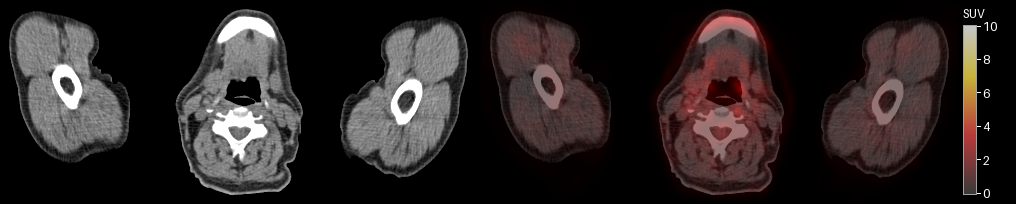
18F-FDG PET/CT, axial view; CT on the left, PET fused with CT on the right.
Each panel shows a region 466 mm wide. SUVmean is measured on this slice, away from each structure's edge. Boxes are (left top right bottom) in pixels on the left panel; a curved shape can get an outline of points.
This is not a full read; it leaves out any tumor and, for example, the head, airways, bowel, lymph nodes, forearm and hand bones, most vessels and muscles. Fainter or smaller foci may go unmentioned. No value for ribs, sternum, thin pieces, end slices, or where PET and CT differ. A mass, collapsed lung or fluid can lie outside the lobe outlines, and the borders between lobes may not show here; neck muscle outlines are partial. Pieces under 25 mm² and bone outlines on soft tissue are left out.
Level of the middle cervical spine.
| Structure | Location | Uptake |
|---|---|---|
| left humerus | (391 78 421 125) | SUVmean 0.7 |
| right humerus | (52 64 81 109) | SUVmean 0.7 |
| cervical vertebrae (parts of two levels) | (236 107 245 111) and (211 111 266 158) | SUVmean 1.2 |